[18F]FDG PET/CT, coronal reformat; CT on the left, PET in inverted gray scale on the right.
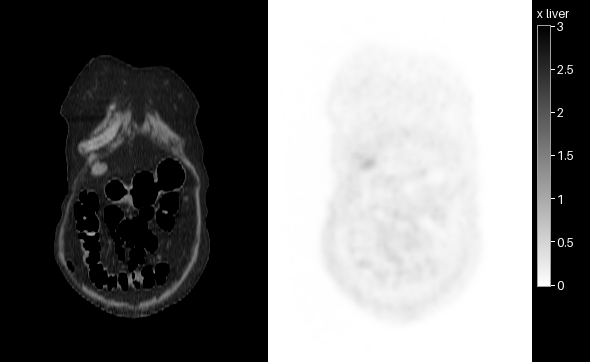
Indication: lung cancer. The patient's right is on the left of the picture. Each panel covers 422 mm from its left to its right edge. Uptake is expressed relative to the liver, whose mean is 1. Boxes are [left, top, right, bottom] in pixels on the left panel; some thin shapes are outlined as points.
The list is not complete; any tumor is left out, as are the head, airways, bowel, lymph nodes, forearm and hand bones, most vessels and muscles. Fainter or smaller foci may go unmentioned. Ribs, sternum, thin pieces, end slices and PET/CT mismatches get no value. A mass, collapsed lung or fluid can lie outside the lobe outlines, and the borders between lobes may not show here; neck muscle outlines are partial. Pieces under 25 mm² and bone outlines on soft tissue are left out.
The plane lies in the front part of the trunk.
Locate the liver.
At [91, 162, 107, 174].
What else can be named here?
Stomach with its contents: [104, 159, 185, 205]; about 0.2 x liver